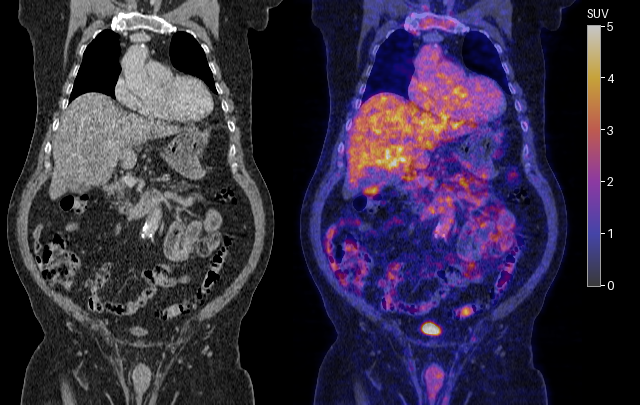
[18F]FDG PET/CT, coronal slice; left: CT; right: fused PET/CT.
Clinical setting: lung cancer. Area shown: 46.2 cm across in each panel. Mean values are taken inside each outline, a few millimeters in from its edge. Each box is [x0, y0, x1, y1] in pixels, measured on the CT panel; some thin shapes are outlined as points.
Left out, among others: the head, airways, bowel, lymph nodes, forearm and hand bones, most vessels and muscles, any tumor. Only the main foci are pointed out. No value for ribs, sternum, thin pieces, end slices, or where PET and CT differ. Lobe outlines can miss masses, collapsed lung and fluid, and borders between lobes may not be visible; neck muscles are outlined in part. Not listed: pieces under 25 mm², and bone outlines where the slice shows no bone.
The plane lies in the middle of the trunk.
Anatomy and uptake:
- Urinary bladder: [131, 326, 146, 335]; peak above SUV 5, the top of the scale
- Gallbladder: [70, 184, 88, 192]; SUVmean 3.5, above the liver
- Liver: [49, 94, 180, 198]; SUVmean 2.9
- Right middle lobe: [70, 75, 117, 100]; SUVmean 0.7, well below the liver
- Left upper lobe: [169, 32, 217, 93]; SUVmean 0.5, well below the liver
- Right upper lobe: [77, 30, 119, 74]; SUVmean 0.8, well below the liver
- Pancreas: [113, 180, 132, 213] and [170, 180, 192, 190]; SUVmean 1.7, below the liver
- Stomach: [162, 131, 204, 179]; SUVmean 1.1, well below the liver
- Myocardium: [153, 77, 213, 123]; SUVmean 2.3, below the liver
- Right atrium: [113, 77, 143, 111]; SUVmean 2.4, below the liver
- Left ventricle: [173, 82, 208, 115] and [155, 92, 160, 100]; SUVmean 2.0, below the liver
- Right ventricle: [141, 103, 168, 119]; SUVmean 3.0, similar to the liver
- Aorta: [122, 45, 152, 96] and [142, 208, 160, 235]; SUVmean 2.1, below the liver
- Portal and splenic vein: [122, 176, 137, 186] and [155, 178, 168, 181] and [109, 161, 117, 168]
- Main pulmonary artery: [146, 62, 171, 83]; SUVmean 2.0, below the liver
- Sternum: [118, 11, 163, 31]
- Right ribs: [111, 19, 113, 29] and [93, 30, 100, 36] and [80, 45, 86, 53] and [73, 66, 78, 74] and [67, 84, 72, 93] and [62, 99, 67, 108] and [53, 120, 58, 130] and [45, 142, 49, 151]
- Left ribs: [170, 26, 173, 29] and [186, 30, 196, 36] and [202, 45, 207, 51] and [209, 64, 215, 74] and [216, 84, 221, 93] and [222, 101, 227, 111] and [228, 122, 233, 130] and [230, 146, 234, 155]